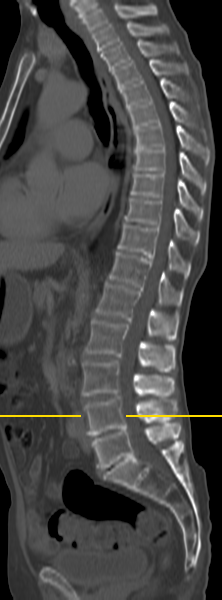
The yellow line on this side view shows where the following axial slice lies.
The slice is at L4.
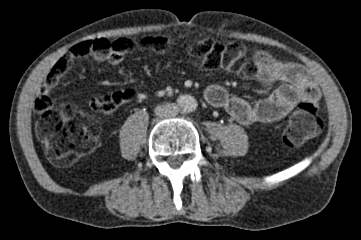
Axial CT, soft-tissue window.
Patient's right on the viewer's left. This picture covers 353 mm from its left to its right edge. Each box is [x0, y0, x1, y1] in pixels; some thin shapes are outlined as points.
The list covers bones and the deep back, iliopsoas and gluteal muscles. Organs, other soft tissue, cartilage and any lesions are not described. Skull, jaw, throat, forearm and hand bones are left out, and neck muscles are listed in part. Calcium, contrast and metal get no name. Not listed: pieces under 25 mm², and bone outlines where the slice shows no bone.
The L4 vertebra is at [149, 119, 205, 208]. Part of L5: [194, 166, 201, 178]. Left iliac bone at outline 315,153 310,163 296,174 270,185 263,183 266,176 288,169. The left paraspinal muscles are at [186, 176, 247, 219]. The right paraspinal muscles are at [108, 176, 171, 217]. Left psoas muscle: [208, 123, 247, 155]. The right psoas muscle is at [120, 113, 147, 157].